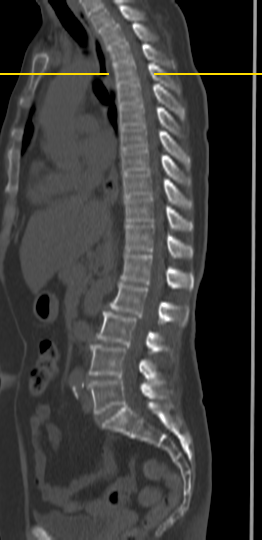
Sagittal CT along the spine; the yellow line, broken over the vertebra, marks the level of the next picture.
The line runs through the body of T5.
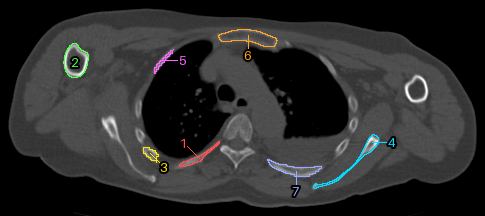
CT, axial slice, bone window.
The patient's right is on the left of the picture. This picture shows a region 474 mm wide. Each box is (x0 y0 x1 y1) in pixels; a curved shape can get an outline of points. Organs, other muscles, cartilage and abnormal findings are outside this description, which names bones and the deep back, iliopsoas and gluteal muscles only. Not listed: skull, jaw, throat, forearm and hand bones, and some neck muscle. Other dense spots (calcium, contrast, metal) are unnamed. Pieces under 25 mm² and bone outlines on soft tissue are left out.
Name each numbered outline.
1: right 6th rib
2: right humerus
3: right 5th rib
4: left scapula
5: right 2nd rib
6: sternum
7: left 6th rib
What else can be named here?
T5 vertebra: (223 114 252 142) and (220 146 255 166)
Left 2nd rib: (319 55 336 76)
Left 3rd rib: (348 97 356 111)
Left 4th rib: (350 118 356 133)
Left 5th rib: (336 140 347 157)
Right 3rd rib: (136 101 141 117)
Right 4th rib: (136 129 144 143)
Left humerus: (404 74 428 103)
Right scapula: outline 108,114 115,118 120,140 131,162 142,173 153,175 153,181 132,169 123,148 109,137 102,123 102,118
Left deep back muscles: (240 158 270 179)
Right deep back muscles: (202 155 232 177)